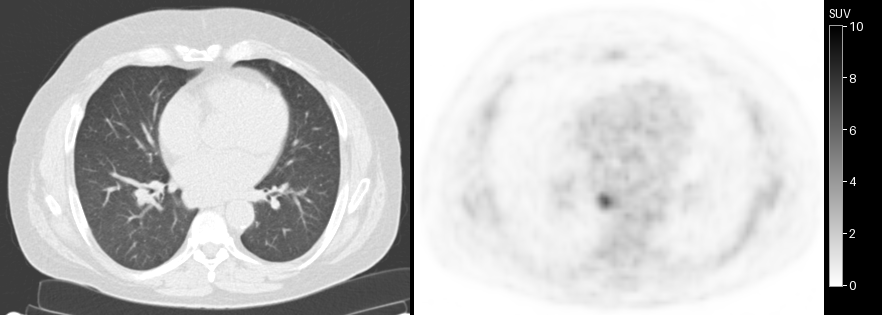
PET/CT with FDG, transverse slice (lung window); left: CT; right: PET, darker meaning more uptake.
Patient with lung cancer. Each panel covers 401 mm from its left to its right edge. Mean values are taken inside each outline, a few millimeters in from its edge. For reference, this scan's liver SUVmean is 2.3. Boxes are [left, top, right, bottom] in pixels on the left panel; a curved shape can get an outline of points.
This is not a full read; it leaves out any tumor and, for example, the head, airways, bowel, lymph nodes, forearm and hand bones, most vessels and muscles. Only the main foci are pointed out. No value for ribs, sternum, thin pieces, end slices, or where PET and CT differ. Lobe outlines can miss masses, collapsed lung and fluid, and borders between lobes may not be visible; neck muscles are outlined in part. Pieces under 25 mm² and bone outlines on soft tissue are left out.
Chest.
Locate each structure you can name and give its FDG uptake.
On this slice:
Left lower lobe: [240, 167, 339, 262]; SUVmean about 0.5, well below the liver
Right lower lobe: [74, 149, 197, 270]; SUVmean about 0.6, well below the liver
Right middle lobe: [74, 66, 200, 174]; SUVmean about 0.4, well below the liver
Left upper lobe: [232, 58, 339, 180]; SUVmean about 0.4, well below the liver
Myocardium: [228, 90, 290, 166]; SUVmean about 1.2, below the liver
Left atrium: [177, 151, 251, 199]; SUVmean about 1.7, below the liver
Right atrium: [158, 98, 199, 156]; SUVmean about 1.6, below the liver
Left ventricle: [226, 104, 277, 156]; SUVmean about 1.6, below the liver
Right ventricle: [191, 75, 264, 119]; SUVmean about 1.4, below the liver
Aorta: [226, 200, 253, 228] and [201, 127, 216, 143]; SUVmean about 2.0, similar to the liver
Left deep back muscles: [217, 261, 260, 285]; SUVmean about 0.9
Right deep back muscles: [168, 263, 207, 290]; SUVmean about 1.1
Left scapula: [349, 179, 369, 210]
Right scapula: [47, 196, 60, 213]
Sternum: [183, 48, 215, 60]
Vertebrae (parts of three levels): [192, 217, 227, 245] and [218, 249, 225, 254] and [195, 251, 202, 256] and [194, 254, 228, 270] and [208, 272, 214, 280]
Right ribs: [64, 106, 79, 154] and outline 71,189 79,201 87,223 85,237 90,245 84,239 75,220 69,193 and outline 189,239 194,248 184,261 169,270 150,276 146,274 164,268 166,264 183,253 187,248
Left ribs: [331, 100, 347, 139] and outline 346,186 344,211 333,236 321,253 305,267 298,268 322,246 335,204 and [226, 238, 257, 263]
There is a focus of increased uptake in the chest, right of the midline, next to the right lower lobe and the left atrium (peak SUV 6.6 in this picture), at [183, 193, 201, 208].